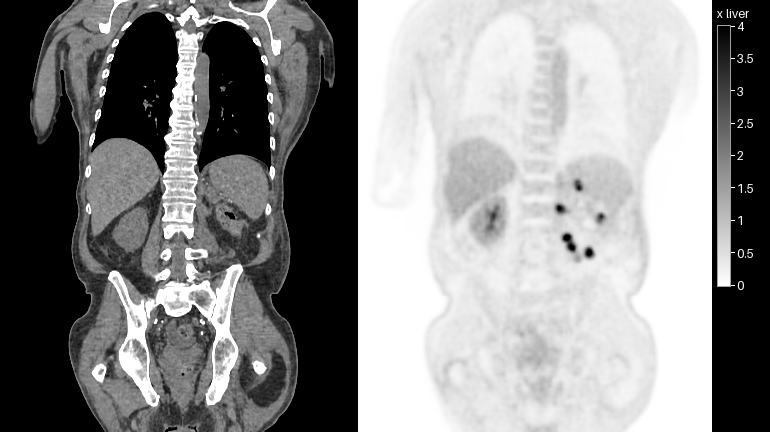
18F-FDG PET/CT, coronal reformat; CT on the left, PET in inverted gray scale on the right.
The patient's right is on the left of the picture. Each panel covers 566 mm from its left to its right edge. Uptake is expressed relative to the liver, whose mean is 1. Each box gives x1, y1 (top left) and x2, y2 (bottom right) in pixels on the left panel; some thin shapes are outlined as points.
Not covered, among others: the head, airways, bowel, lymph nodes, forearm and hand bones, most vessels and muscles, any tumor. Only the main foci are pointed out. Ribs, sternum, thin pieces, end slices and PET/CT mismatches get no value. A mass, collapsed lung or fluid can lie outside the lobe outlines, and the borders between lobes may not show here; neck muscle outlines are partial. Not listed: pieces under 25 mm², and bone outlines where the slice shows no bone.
The plane lies in the back part of the trunk.
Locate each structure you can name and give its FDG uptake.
The right kidney is at x1=112 y1=208 x2=148 y2=252. Liver, x1=86 y1=139 x2=158 y2=236, here 1.1 times the whole liver's mean. Left lower lobe x1=198 y1=48 x2=269 y2=170: mean uptake 0.2 times the liver's. The right lower lobe is at x1=92 y1=62 x2=176 y2=172, mean uptake 0.3 times the liver's. Left upper lobe x1=204 y1=22 x2=260 y2=62: mean uptake 0.2 times the liver's. Right upper lobe, x1=109 y1=15 x2=177 y2=75, mean uptake 0.2 times the liver's. Spleen x1=209 y1=155 x2=267 y2=219: mean uptake 0.8 times the liver's away from the focus. Aorta, x1=194 y1=54 x2=208 y2=132, mean uptake 1.0 times the liver's. Left deep back muscles, x1=196 y1=0 x2=214 y2=14, mean uptake 0.5 times the liver's. The right deep back muscles are at x1=171 y1=0 x2=187 y2=12, mean uptake 0.5 times the liver's. Left gluteus maximus, x1=256 y1=321 x2=284 y2=356 and x1=244 y1=403 x2=262 y2=428, mean uptake 0.4 times the liver's. Right gluteus maximus, x1=87 y1=379 x2=116 y2=427 and x1=81 y1=329 x2=96 y2=368, mean uptake 0.4 times the liver's. The left gluteus medius is at x1=234 y1=275 x2=262 y2=352, mean uptake 0.3 times the liver's. Right gluteus medius x1=93 y1=283 x2=119 y2=359: mean uptake 0.4 times the liver's. Left gluteus minimus at x1=235 y1=334 x2=244 y2=345. Right gluteus minimus at outline 123,319 126,324 126,330 123,334 119,349 115,350 115,346 122,334 121,327. The left psoas is at x1=197 y1=199 x2=215 y2=251, overlapped by the focus. The right psoas is at x1=141 y1=208 x2=160 y2=271, mean uptake 0.3 times the liver's. The right iliacus is at x1=126 y1=281 x2=139 y2=301. The left ilium, acetabulum and ischium are at x1=205 y1=264 x2=242 y2=405, mean uptake 0.5 times the liver's. Right ilium, acetabulum and ischium, outline 111,271 116,271 120,275 122,282 126,286 130,301 136,306 140,305 141,302 144,305 146,322 144,340 149,359 149,384 158,395 157,405 155,406 147,402 145,395 132,376 121,365 119,351 127,337 127,310 122,304 118,291 109,280 109,272, mean uptake 0.5 times the liver's. The sacrum is at x1=155 y1=281 x2=215 y2=318 and x1=147 y1=300 x2=153 y2=312, mean uptake 0.5 times the liver's. Left femur at x1=253 y1=360 x2=265 y2=374. Right femur, x1=92 y1=363 x2=105 y2=381, mean uptake 0.3 times the liver's. Left scapula outline 268,0 276,0 267,12 267,21 273,39 279,40 279,53 277,55 274,55 272,50 270,32 264,19 259,15 236,11 232,8 238,7 245,12 261,12: mean uptake 0.4 times the liver's. The right scapula is at outline 114,0 126,0 123,0 115,7 110,18 108,33 103,33 100,30 99,25 100,23 106,23 109,21 109,16 114,6, mean uptake 0.4 times the liver's. Vertebrae (parts of 17 levels), x1=190 y1=0 x2=194 y2=2 and x1=169 y1=1 x2=173 y2=3 and x1=180 y1=6 x2=198 y2=17 and x1=177 y1=16 x2=188 y2=25 and x1=193 y1=16 x2=207 y2=25 and x1=180 y1=29 x2=185 y2=33 and x1=178 y1=34 x2=197 y2=49 and x1=179 y1=51 x2=196 y2=63 and x1=179 y1=64 x2=194 y2=78 and x1=181 y1=79 x2=193 y2=91 and x1=179 y1=94 x2=190 y2=106 and x1=175 y1=107 x2=192 y2=123 and x1=171 y1=123 x2=194 y2=140 and x1=168 y1=141 x2=193 y2=157 and x1=167 y1=160 x2=193 y2=176 and x1=164 y1=180 x2=194 y2=198 and x1=162 y1=202 x2=195 y2=222 and x1=164 y1=224 x2=193 y2=238 and x1=161 y1=249 x2=170 y2=258 and x1=186 y1=249 x2=207 y2=258 and x1=186 y1=265 x2=209 y2=280 and x1=156 y1=269 x2=169 y2=280 and x1=167 y1=281 x2=183 y2=285, mean uptake 0.6 times the liver's. Right ribs: x1=150 y1=4 x2=156 y2=6 and x1=167 y1=13 x2=173 y2=20 and x1=121 y1=22 x2=130 y2=30 and x1=176 y1=31 x2=179 y2=37 and x1=112 y1=40 x2=118 y2=46 and x1=107 y1=54 x2=112 y2=62 and x1=103 y1=70 x2=108 y2=77 and x1=100 y1=86 x2=105 y2=97 and x1=96 y1=108 x2=100 y2=121 and x1=90 y1=133 x2=95 y2=145 and x1=86 y1=165 x2=90 y2=176 and x1=86 y1=204 x2=90 y2=213. Left ribs: x1=209 y1=16 x2=227 y2=22 and x1=232 y1=19 x2=248 y2=28 and x1=198 y1=32 x2=202 y2=39 and x1=253 y1=38 x2=260 y2=46 and x1=262 y1=56 x2=267 y2=65 and x1=265 y1=75 x2=270 y2=84 and x1=267 y1=94 x2=272 y2=103 and x1=268 y1=113 x2=273 y2=123 and x1=270 y1=138 x2=274 y2=150 and x1=270 y1=165 x2=273 y2=178 and x1=266 y1=205 x2=270 y2=214.
On PET there is increased uptake at x1=128 y1=206 x2=140 y2=230, in or next to the right kidney (peak uptake 3.2 times the liver's mean).
A focus of increased uptake lies in the left psoas, at x1=204 y1=233 x2=217 y2=251; peak above 4 times the liver's mean, the top of the scale. There is a focus of increased uptake in the left psoas (peak above 4 times the liver's mean, the top of the scale), at x1=198 y1=204 x2=207 y2=213. Focal uptake in the spleen, at x1=216 y1=180 x2=224 y2=189: peak uptake 3.8 times the liver's mean.
Further areas of uptake in the abdomen or pelvis: x1=227 y1=247 x2=235 y2=257 and x1=239 y1=214 x2=245 y2=222; brightest of these: peak above 4 times the liver's mean, the top of the scale.